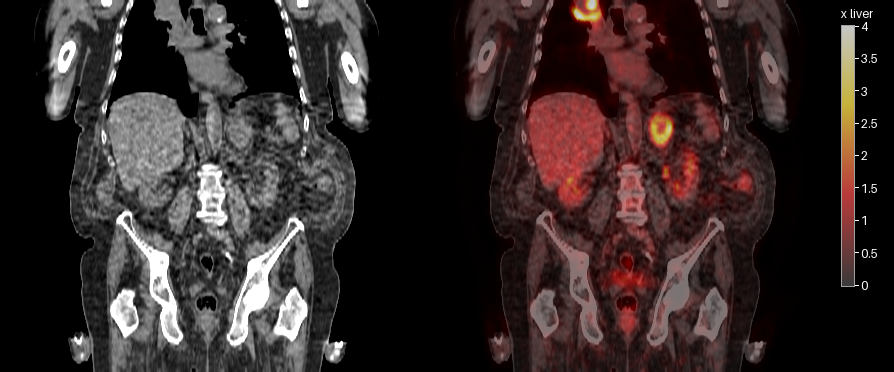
PET/CT with FDG, coronal reformat; left: CT; right: fused PET/CT.
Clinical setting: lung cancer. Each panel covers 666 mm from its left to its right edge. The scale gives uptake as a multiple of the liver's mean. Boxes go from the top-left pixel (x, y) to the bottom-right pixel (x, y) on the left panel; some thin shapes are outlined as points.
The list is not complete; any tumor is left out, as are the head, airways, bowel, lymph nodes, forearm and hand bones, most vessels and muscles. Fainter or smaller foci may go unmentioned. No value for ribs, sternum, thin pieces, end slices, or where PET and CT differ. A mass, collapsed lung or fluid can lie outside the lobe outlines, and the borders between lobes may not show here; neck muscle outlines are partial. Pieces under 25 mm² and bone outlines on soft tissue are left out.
The plane lies in the middle of the trunk.
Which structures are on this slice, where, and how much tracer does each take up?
On this slice:
- Right adrenal gland: (185, 128) to (189, 137)
- Left kidney: (245, 159) to (278, 205); mean uptake 1.0 times the liver's
- Right kidney: (138, 175) to (169, 208); mean uptake 1.3 times the liver's
- Liver: (108, 94) to (184, 190); mean uptake on this slice 1.1 times the whole liver's mean
- Left lower lobe: (233, 41) to (299, 99); mean uptake 0.2 times the liver's
- Right lower lobe: outline (179, 56) (181, 56) (184, 63) (184, 77) (188, 88) (188, 93) (185, 94) (186, 99) (192, 100) (193, 97) (196, 97) (195, 115) (185, 115) (180, 105) (180, 96) (168, 96) (167, 93) (155, 93) (154, 90) (135, 90) (134, 93) (122, 93) (116, 99) (112, 99) (110, 105) (108, 105) (108, 100) (111, 99) (118, 75) (131, 75) (132, 72) (143, 72) (144, 69) (165, 69) (166, 66) (174, 66) (178, 62); mean uptake 0.2 times the liver's
- Right middle lobe: (117, 41) to (178, 77); mean uptake 0.2 times the liver's
- Left upper lobe: (219, 0) to (283, 68); mean uptake 0.2 times the liver's
- Right upper lobe: (124, 0) to (171, 43) and (180, 0) to (189, 18); mean uptake 0.2 times the liver's
- Pancreas: (268, 134) to (280, 143)
- Spleen: (273, 103) to (298, 143) and (274, 94) to (278, 99); mean uptake 0.6 times the liver's
- Stomach: (234, 100) to (242, 112)
- Myocardium: (226, 78) to (241, 93)
- Left atrium: (188, 50) to (228, 87); mean uptake 0.8 times the liver's
- Aorta: (206, 100) to (221, 155) and (208, 3) to (225, 21); mean uptake 0.7 times the liver's
- Left iliac vein: (207, 225) to (234, 249)
- Inferior vena cava: (190, 84) to (196, 93)
- Portal and splenic vein: (265, 128) to (270, 133)
- Pulmonary artery: (173, 34) to (201, 49) and (214, 25) to (230, 37); mean uptake 0.7 times the liver's
- Left gluteus medius: (290, 231) to (311, 290); mean uptake 0.3 times the liver's
- Right gluteus medius: (107, 228) to (131, 296); mean uptake 0.3 times the liver's
- Left gluteus minimus: (271, 244) to (290, 290); mean uptake 0.2 times the liver's
- Right gluteus minimus: (126, 238) to (149, 287); mean uptake 0.3 times the liver's
- Left psoas: (228, 181) to (248, 237); mean uptake 0.3 times the liver's
- Left iliopsoas: outline (282, 225) (286, 225) (282, 240) (279, 240) (276, 246) (268, 249) (267, 252) (263, 252) (262, 255) (257, 255) (256, 258) (249, 258) (246, 252) (247, 247) (253, 241) (270, 241) (273, 234); mean uptake 0.3 times the liver's
- Right psoas: (168, 188) to (190, 230); mean uptake 0.3 times the liver's
- Right iliopsoas: (137, 228) to (171, 252); mean uptake 0.3 times the liver's
- Left ilium, acetabulum and ischium: outline (292, 216) (301, 222) (303, 230) (296, 230) (287, 243) (284, 244) (277, 258) (274, 259) (266, 275) (268, 293) (265, 302) (260, 308) (251, 309) (247, 316) (247, 333) (245, 337) (241, 343) (231, 346) (227, 340) (227, 334) (233, 324) (237, 300) (243, 290) (250, 259) (263, 256) (264, 253) (272, 250) (276, 244) (281, 243) (287, 230) (289, 219); mean uptake 0.3 times the liver's
- Right hip bone: outline (121, 213) (131, 213) (132, 227) (141, 241) (144, 241) (149, 247) (153, 247) (154, 250) (166, 253) (168, 259) (166, 280) (175, 303) (175, 321) (178, 330) (182, 334) (178, 343) (170, 343) (164, 337) (161, 327) (162, 306) (160, 302) (156, 302) (154, 297) (151, 296) (149, 290) (149, 259) (138, 244) (135, 243) (129, 231) (122, 224) (117, 224) (117, 219); mean uptake 0.3 times the liver's
- Left femur: (274, 288) to (307, 340); mean uptake 0.1 times the liver's
- Right femur: (110, 291) to (137, 337); mean uptake 0.2 times the liver's
- Left humerus: (342, 53) to (357, 83); mean uptake 0.3 times the liver's
- Right humerus: (58, 41) to (74, 71); mean uptake 0.3 times the liver's
- Left scapula: (297, 0) to (307, 5)
- Right scapula: (102, 0) to (111, 5)
- Vertebrae (parts of three levels): (202, 166) to (216, 168) and (198, 172) to (222, 193) and (197, 194) to (224, 215); mean uptake 0.9 times the liver's
- Right ribs: (126, 0) to (132, 12) and (120, 19) to (125, 27) and (116, 34) to (120, 43) and (114, 50) to (120, 62) and (109, 72) to (114, 83) and (103, 100) to (106, 112) and (102, 131) to (105, 143) and (108, 156) to (112, 165)
- Left ribs: (275, 0) to (280, 5) and (281, 13) to (287, 21) and (285, 28) to (291, 40) and (290, 47) to (295, 58) and (293, 66) to (300, 77) and (300, 88) to (305, 102) and (304, 116) to (307, 130) and (302, 147) to (306, 152)
Increased uptake in or close to the left kidney lies at (244, 169) to (247, 174); peak uptake 2.3 times the liver's mean. On PET there is increased uptake at (148, 178) to (151, 183), in or next to the right kidney (peak uptake 2.2 times the liver's mean).
A focus of increased uptake lies in the chest, right of the midline, next to the right upper lobe, at (151, 0) to (182, 27); peak above 4 times the liver's mean, the top of the scale.
There is increased uptake at (231, 119) to (251, 143) (peak uptake 3.7 times the liver's mean).